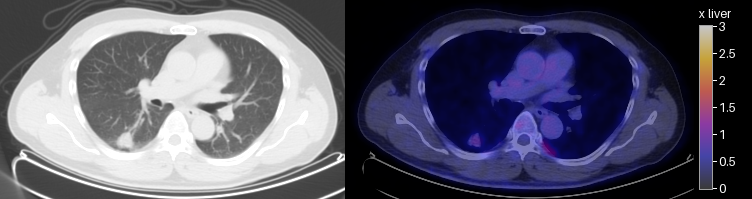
FDG PET/CT, axial view (lung window); CT on the left, PET fused with CT on the right.
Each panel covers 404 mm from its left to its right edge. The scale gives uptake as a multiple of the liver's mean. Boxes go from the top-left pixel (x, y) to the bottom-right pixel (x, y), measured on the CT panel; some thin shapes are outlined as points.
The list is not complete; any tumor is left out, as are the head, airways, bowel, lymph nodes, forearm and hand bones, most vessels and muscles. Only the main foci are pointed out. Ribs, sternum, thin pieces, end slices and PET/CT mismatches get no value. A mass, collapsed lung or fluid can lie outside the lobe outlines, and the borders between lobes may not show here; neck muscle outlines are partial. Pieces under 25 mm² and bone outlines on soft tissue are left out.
The slice passes through the chest.
Lower lobe of the left lung, (195, 116) to (266, 158), about 0.3 x liver. Lower lobe of the right lung (82, 102) to (172, 151): about 0.3 x liver. The upper lobe of the left lung is at (209, 33) to (282, 126), about 0.2 x liver. Upper lobe of the right lung (76, 32) to (185, 109): about 0.2 x liver. Aorta, (167, 51) to (194, 78) and (191, 115) to (213, 138), about 0.7 x liver. Pulmonary artery, outline (207, 53) (220, 60) (217, 72) (207, 83) (172, 98) (153, 96) (150, 93) (154, 88) (166, 87) (190, 78) (196, 70) (199, 57) and (226, 111) to (231, 118), about 0.7 x liver. The left paraspinal muscles are at (176, 154) to (203, 173), about 0.3 x liver. Right paraspinal muscles (145, 152) to (170, 172): about 0.4 x liver. The left scapula is at outline (304, 112) (306, 112) (307, 115) (303, 123) (291, 126) (278, 143) (256, 155) (261, 149) (276, 143) (283, 136) (285, 130). Right scapula: outline (48, 114) (53, 115) (62, 123) (82, 146) (88, 149) (94, 149) (99, 153) (86, 150) (79, 146) (61, 124) (48, 122). Sternum at (170, 25) to (196, 34). The vertebrae (parts of two levels) are at (154, 112) to (193, 154) and (170, 151) to (177, 158). Right ribs: (91, 36) to (106, 45) and (71, 60) to (78, 71) and (70, 81) to (75, 95) and (75, 107) to (85, 128) and (107, 150) to (148, 159). Left ribs at (246, 33) to (263, 43) and (280, 57) to (287, 68) and (284, 76) to (289, 88) and (276, 101) to (284, 121) and outline (256, 143) (258, 143) (258, 146) (253, 152) (235, 164) (212, 164) (205, 160) (231, 159) (241, 155).